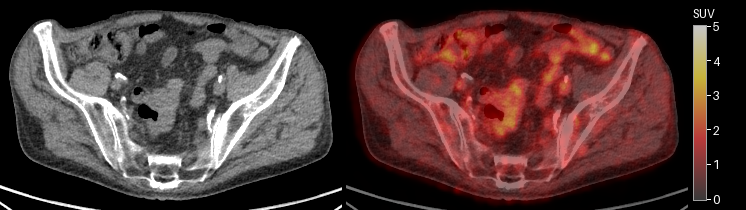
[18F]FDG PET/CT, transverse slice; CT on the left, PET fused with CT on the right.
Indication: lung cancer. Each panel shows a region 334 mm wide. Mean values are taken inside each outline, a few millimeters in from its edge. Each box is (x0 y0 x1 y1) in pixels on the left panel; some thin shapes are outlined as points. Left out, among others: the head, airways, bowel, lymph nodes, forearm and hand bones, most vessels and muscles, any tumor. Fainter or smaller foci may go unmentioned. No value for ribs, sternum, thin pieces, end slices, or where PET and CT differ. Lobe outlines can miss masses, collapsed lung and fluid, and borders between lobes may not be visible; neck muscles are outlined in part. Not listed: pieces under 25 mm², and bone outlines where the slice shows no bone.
Pelvis.
[{"structure": "left iliac artery", "location": "(218 75 223 81)"}, {"structure": "right iliac artery", "location": "(116 74 124 80)"}, {"structure": "left iliac vein", "location": "(213 82 224 95)"}, {"structure": "right iliac vein", "location": "(111 80 120 89)"}, {"structure": "left gluteus maximus", "location": "outline 305,131 313,134 314,142 304,152 244,170 219,183 210,182 243,157", "uptake": "SUVmean about 0.8"}, {"structure": "right gluteus maximus", "location": "outline 44,124 53,125 66,139 108,165 119,180 56,153 43,138", "uptake": "SUVmean about 0.8"}, {"structure": "left gluteus medius", "location": "outline 309,65 316,69 320,79 319,109 314,119 289,137 249,148 268,118 299,96", "uptake": "SUVmean about 0.9"}, {"structure": "right gluteus medius", "location": "outline 19,68 25,71 37,91 69,110 85,126 91,137 89,142 71,138 56,122 41,119 28,109 16,86", "uptake": "SUVmean about 0.8"}, {"structure": "left gluteus minimus", "location": "outline 297,53 307,58 308,66 296,94 280,110 254,124 254,117 286,86 291,62", "uptake": "SUVmean about 0.9"}, {"structure": "right gluteus minimus", "location": "outline 32,44 36,46 43,76 68,103 44,92 34,82 30,64", "uptake": "SUVmean about 0.7"}, {"structure": "left iliopsoas", "location": "outline 282,44 284,48 263,82 242,98 233,99 225,85 226,70 234,67 244,73 252,72 266,63", "uptake": "SUVmean about 0.7"}, {"structure": "right iliopsoas", "location": "(58 59 109 95)", "uptake": "SUVmean about 0.8"}, {"structure": "left ilium", "location": "outline 293,37 299,40 299,44 292,54 283,87 276,98 249,121 215,167 212,160 214,138 222,116 233,103 251,94 265,81", "uptake": "SUVmean about 1.2"}, {"structure": "right ilium", "location": "outline 43,22 51,26 51,42 63,80 80,93 101,98 108,104 107,115 116,135 117,148 117,154 110,162 103,155 83,111 57,92 46,76 42,50 33,30", "uptake": "SUVmean about 1.2"}, {"structure": "sacrum", "location": "outline 111,106 126,116 127,137 138,148 132,160 143,171 149,166 150,154 179,156 183,169 193,167 202,151 210,145 210,128 218,120 212,141 211,165 204,178 196,182 181,181 174,187 161,189 153,187 145,178 124,176 119,164 117,135 108,114", "uptake": "SUVmean about 1.1"}]